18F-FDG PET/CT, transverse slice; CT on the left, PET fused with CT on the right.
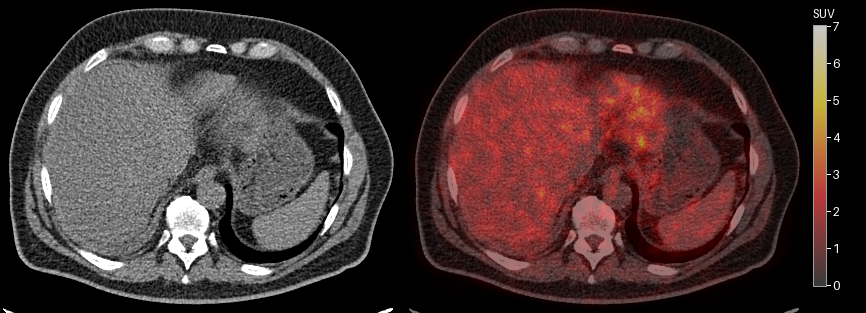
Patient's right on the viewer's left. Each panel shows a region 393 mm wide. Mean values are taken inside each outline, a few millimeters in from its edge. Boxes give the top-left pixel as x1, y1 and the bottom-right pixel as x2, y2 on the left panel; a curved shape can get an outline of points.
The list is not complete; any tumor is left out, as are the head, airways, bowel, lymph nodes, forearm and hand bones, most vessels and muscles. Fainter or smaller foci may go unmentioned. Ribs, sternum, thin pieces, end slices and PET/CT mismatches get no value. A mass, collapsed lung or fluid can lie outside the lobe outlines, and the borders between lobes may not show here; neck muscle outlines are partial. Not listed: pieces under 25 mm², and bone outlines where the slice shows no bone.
Level of the lung bases and upper abdomen.
Anatomy and uptake:
Liver: x1=45 y1=62 x2=193 y2=241 and x1=243 y1=128 x2=258 y2=151; mean SUV 1.9
Lower lobe of the left lung: outline 228,185 232,192 230,227 236,239 248,248 262,253 284,251 307,240 319,226 318,232 309,245 290,258 245,261 226,245 220,233 220,220 226,215 228,204 and x1=327 y1=125 x2=342 y2=156
Spleen: x1=253 y1=172 x2=329 y2=248; mean SUV 1.5
Stomach with its contents: x1=233 y1=112 x2=313 y2=215; mean SUV 0.9
Heart muscle: x1=222 y1=86 x2=258 y2=135
Right ventricle: x1=182 y1=72 x2=239 y2=118; mean SUV 2.1
Aorta: x1=196 y1=180 x2=225 y2=208; mean SUV 1.2
IVC: x1=165 y1=146 x2=192 y2=176; mean SUV 1.1
Left paraspinal muscles: x1=191 y1=257 x2=242 y2=282; mean SUV 0.8
Right paraspinal muscles: x1=126 y1=256 x2=181 y2=279; mean SUV 0.8
Vertebrae (parts of two levels): x1=168 y1=197 x2=207 y2=227 and x1=170 y1=233 x2=182 y2=248 and x1=193 y1=236 x2=205 y2=248 and x1=168 y1=245 x2=207 y2=267
Right ribs: x1=85 y1=49 x2=105 y2=70 and x1=48 y1=97 x2=61 y2=124 and x1=42 y1=168 x2=50 y2=202 and x1=161 y1=231 x2=169 y2=242 and x1=82 y1=251 x2=122 y2=268
Left ribs: x1=327 y1=88 x2=339 y2=113 and x1=343 y1=149 x2=350 y2=175 and x1=320 y1=205 x2=336 y2=235 and x1=209 y1=235 x2=213 y2=242 and x1=242 y1=265 x2=269 y2=273